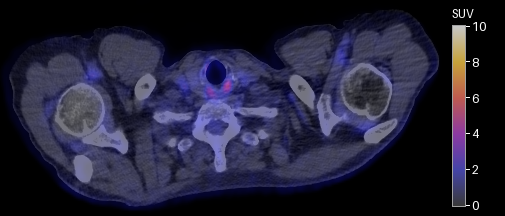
PET/CT with FDG, transverse slice; fused image.
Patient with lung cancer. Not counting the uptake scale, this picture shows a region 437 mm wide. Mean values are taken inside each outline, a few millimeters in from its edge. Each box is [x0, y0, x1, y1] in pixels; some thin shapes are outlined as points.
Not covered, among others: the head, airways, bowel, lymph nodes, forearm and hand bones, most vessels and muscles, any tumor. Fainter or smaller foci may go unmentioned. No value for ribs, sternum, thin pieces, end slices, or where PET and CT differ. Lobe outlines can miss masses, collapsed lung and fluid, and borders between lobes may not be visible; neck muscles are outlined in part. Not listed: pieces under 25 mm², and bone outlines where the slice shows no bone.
Level of the thoracic inlet.
On this slice:
Left thyroid lobe: [237, 70, 242, 76]
Right thyroid lobe: [188, 71, 202, 94]
Left deep back muscles: [227, 139, 257, 167]; SUVmean about 0.8
Right deep back muscles: [182, 143, 211, 170]; SUVmean about 0.8
Left clavicle: [290, 76, 315, 110]; SUVmean about 0.3
Right clavicle: [135, 75, 154, 101]; SUVmean about 0.4
Left humerus: [341, 63, 391, 120]; SUVmean about 0.2
Right humerus: [55, 83, 104, 138]; SUVmean about 0.2
Left scapula: [317, 95, 349, 134] and [365, 119, 395, 142]; SUVmean about 0.7
Right scapula: [81, 125, 127, 152] and [72, 155, 92, 181]; SUVmean about 0.8
Vertebrae (parts of two levels): [192, 105, 241, 171] and [243, 133, 257, 143] and [178, 139, 190, 149]; SUVmean about 1.3
Right ribs: [154, 111, 187, 123] and [166, 138, 176, 145]
Left ribs: [236, 107, 277, 117] and [256, 130, 269, 137]